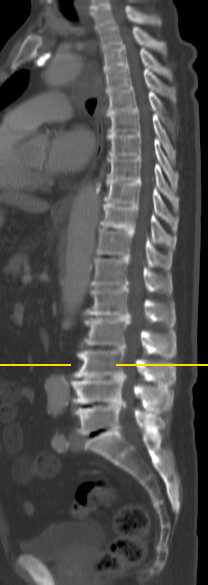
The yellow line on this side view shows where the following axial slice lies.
The slice is at L3.
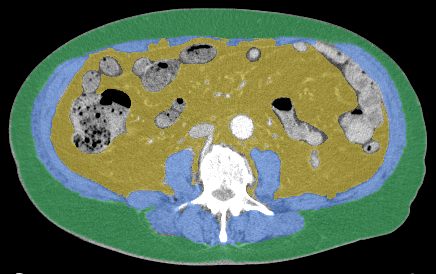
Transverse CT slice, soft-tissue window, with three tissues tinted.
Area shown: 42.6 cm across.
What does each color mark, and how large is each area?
Green: subcutaneous fat, 243 cm²
Yellow: visceral fat, 274 cm²
Blue: skeletal muscle, 151 cm²